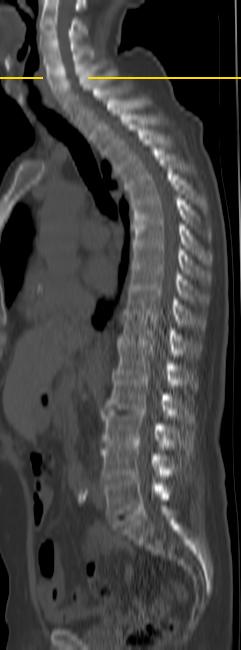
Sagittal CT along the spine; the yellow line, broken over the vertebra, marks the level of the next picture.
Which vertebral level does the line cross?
The slice is at C6.
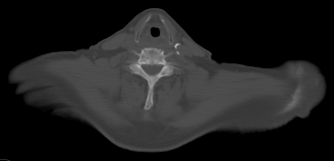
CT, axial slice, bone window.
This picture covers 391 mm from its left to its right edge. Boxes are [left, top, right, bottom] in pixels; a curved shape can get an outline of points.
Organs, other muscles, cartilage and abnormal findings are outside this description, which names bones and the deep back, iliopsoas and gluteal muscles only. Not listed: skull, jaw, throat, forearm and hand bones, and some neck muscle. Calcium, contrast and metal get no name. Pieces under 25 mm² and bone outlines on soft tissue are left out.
Anatomy:
Part of C5: [145, 48, 156, 51]
C6 vertebra: [132, 49, 174, 66] and [134, 71, 169, 86]
Part of C7: [144, 87, 152, 109] and [162, 65, 179, 74] and [128, 64, 142, 72]
Left scapula: [287, 95, 296, 108]
Left deep back muscles (part): [155, 84, 178, 113]
Right deep back muscles (part): [121, 79, 143, 107]